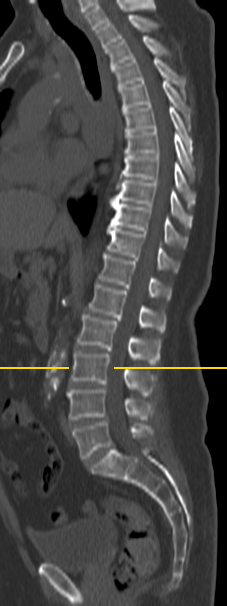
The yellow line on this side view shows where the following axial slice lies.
The line crosses the L3 vertebral body.
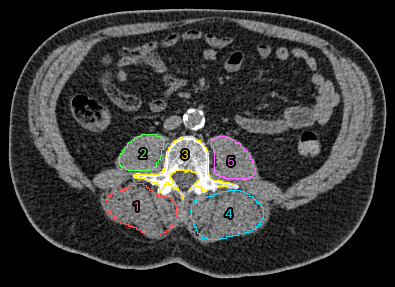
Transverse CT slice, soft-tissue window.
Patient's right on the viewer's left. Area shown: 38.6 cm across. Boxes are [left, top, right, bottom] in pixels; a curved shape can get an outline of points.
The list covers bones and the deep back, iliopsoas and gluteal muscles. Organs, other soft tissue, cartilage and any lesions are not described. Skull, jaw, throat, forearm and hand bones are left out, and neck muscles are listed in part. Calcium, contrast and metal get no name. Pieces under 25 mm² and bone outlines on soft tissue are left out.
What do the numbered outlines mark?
1: right deep back muscles
2: right psoas
3: L3 vertebra
4: left deep back muscles
5: left psoas
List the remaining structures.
Part of L2: [164, 187, 169, 192]